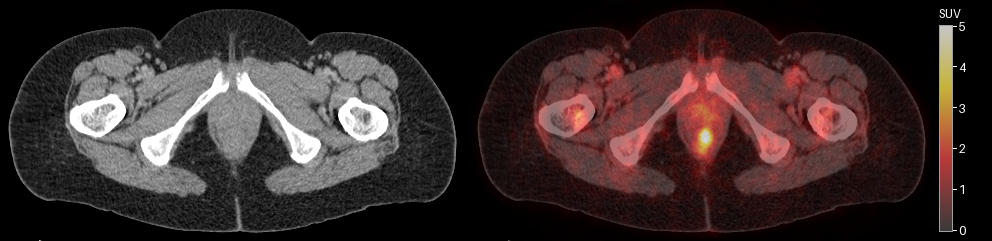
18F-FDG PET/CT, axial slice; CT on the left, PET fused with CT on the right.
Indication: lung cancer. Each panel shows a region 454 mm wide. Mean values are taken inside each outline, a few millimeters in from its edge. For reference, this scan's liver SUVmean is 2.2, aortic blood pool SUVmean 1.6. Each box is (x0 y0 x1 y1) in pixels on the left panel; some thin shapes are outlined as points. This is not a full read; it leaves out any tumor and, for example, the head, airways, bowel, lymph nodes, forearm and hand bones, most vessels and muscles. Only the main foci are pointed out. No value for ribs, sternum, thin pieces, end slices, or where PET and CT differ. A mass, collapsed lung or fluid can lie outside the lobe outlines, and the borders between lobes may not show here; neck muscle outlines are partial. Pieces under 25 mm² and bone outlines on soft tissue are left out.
The slice passes through the pelvis.
Left gluteus maximus (269 146 385 193): SUVmean about 0.5. The right gluteus maximus is at (80 140 202 193), SUVmean about 0.6. The left iliopsoas is at (335 85 354 99), SUVmean about 0.8. The right iliopsoas is at (114 82 130 98). Left ischium and pubic bone outline 238,71 247,74 292,126 319,140 319,149 313,158 305,162 292,158 291,142 274,117 253,96 238,89: SUVmean about 1.3. Right ischium and pubic bone, outline 220,71 228,80 227,89 215,93 185,122 171,145 167,162 160,166 154,164 144,155 141,140 176,125 198,97 211,87, SUVmean about 1.2. Left femur, (339 98 388 140), SUVmean about 1.2. Right femur (70 94 125 136): SUVmean about 1.1.
There is increased uptake outside the named organs at (232 130 240 143) (peak over SUV 5, where the scale ends).